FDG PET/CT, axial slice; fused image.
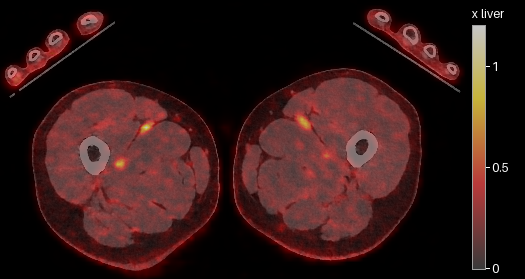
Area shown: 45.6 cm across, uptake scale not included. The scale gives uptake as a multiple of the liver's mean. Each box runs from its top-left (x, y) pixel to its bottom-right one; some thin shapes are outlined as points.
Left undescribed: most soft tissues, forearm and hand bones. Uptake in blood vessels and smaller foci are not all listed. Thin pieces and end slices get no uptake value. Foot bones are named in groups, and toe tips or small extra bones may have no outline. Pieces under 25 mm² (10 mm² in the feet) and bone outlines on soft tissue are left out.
Thigh level.
Left gluteus maximus: (342, 209) to (356, 217). The left femur is at (346, 129) to (379, 167), mean uptake 0.1 times the liver's. Right femur, (78, 134) to (110, 174), mean uptake 0.1 times the liver's.